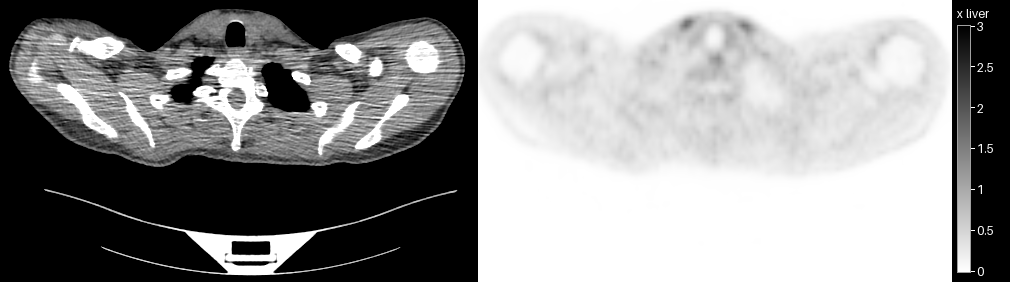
FDG PET/CT, axial slice; left: CT; right: PET, darker meaning more uptake.
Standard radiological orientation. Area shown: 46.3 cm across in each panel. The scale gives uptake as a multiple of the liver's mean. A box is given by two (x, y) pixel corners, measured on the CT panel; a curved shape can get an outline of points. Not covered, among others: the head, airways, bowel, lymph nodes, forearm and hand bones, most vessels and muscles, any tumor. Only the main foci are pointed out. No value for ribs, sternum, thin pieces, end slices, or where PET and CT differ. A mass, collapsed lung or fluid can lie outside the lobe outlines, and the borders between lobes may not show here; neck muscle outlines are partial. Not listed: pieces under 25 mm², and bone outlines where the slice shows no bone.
Lower neck and top of the chest.
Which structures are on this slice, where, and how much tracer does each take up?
The left upper lobe is at (267, 67)-(302, 106). The left thyroid lobe is at (240, 20)-(259, 43). Right thyroid lobe: (211, 18)-(234, 38). Left deep back muscles (244, 116)-(275, 148): mean uptake 0.4 times the liver's. Right deep back muscles (195, 110)-(231, 143): mean uptake 0.4 times the liver's. Left clavicle (336, 44)-(362, 63): mean uptake 0.4 times the liver's. The right clavicle is at (70, 37)-(123, 58), mean uptake 0.5 times the liver's. Left humerus, (402, 37)-(440, 76), mean uptake 0.1 times the liver's. Left scapula, outline (397, 95) (407, 95) (408, 100) (383, 123) (380, 137) (368, 146) (356, 148) (356, 143) (380, 120) and outline (355, 104) (357, 105) (352, 121) (342, 129) (343, 131) (335, 132) (320, 152) (319, 140) (323, 132) (338, 124) (343, 113) and (367, 51)-(399, 79), mean uptake 0.4 times the liver's. Right scapula, outline (54, 34) (70, 43) (70, 51) (48, 76) (75, 89) (116, 136) (108, 136) (91, 127) (80, 111) (59, 92) (29, 78) (40, 45) and outline (124, 97) (131, 102) (146, 123) (151, 134) (152, 145) (130, 117), mean uptake 0.2 times the liver's. Vertebrae (parts of two levels) (218, 59)-(254, 86) and outline (243, 87) (252, 87) (262, 107) (243, 122) (238, 133) (240, 144) (233, 149) (233, 129) (229, 119) (208, 104) (204, 107) (203, 99) (217, 96) (219, 90) (226, 88) (229, 90) (226, 101) (238, 112) (247, 101): mean uptake 0.7 times the liver's. The right ribs are at (206, 65)-(218, 75) and (167, 68)-(190, 78) and (194, 86)-(215, 97) and (150, 95)-(168, 107). The left ribs are at (293, 72)-(309, 83) and (256, 83)-(267, 95) and (312, 102)-(326, 114).
Focal uptake in the lower neck or upper chest, right of the midline, next to the right thyroid lobe, at (205, 20)-(213, 27): peak uptake 1.6 times the liver's mean. There is a focus of increased uptake in the lower neck or upper chest, left of the midline (peak uptake 1.6 times the liver's mean), at (263, 24)-(269, 29).